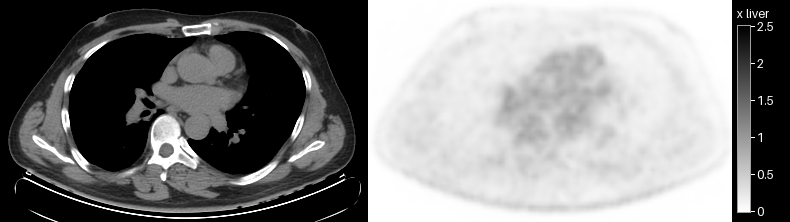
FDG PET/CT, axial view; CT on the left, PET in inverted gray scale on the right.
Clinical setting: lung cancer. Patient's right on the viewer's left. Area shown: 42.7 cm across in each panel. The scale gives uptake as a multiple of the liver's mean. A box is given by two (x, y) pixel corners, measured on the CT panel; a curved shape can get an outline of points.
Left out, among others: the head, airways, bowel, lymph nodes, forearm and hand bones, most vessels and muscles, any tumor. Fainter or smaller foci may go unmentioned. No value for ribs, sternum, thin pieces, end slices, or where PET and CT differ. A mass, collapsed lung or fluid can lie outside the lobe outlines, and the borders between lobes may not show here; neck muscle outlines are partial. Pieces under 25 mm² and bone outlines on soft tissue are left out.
The slice passes through the chest.
[{"structure": "left lower lobe", "location": "(188, 120)-(286, 174)", "uptake": "mean uptake 0.3 times the liver's"}, {"structure": "right lower lobe", "location": "(69, 106)-(150, 170)", "uptake": "mean uptake 0.3 times the liver's"}, {"structure": "right middle lobe", "location": "(69, 74)-(159, 108)", "uptake": "mean uptake 0.2 times the liver's"}, {"structure": "left upper lobe", "location": "(217, 31)-(304, 137)", "uptake": "mean uptake 0.2 times the liver's"}, {"structure": "right upper lobe", "location": "(73, 34)-(194, 84)", "uptake": "mean uptake 0.2 times the liver's"}, {"structure": "left atrium", "location": "(171, 86)-(226, 112)", "uptake": "mean uptake 0.7 times the liver's"}, {"structure": "aorta", "location": "(177, 54)-(208, 81) and (185, 116)-(209, 139)", "uptake": "mean uptake 0.7 times the liver's"}, {"structure": "junction of the right ventricular outflow tract and the main pulmonary artery", "location": "(206, 45)-(233, 74)", "uptake": "mean uptake 0.7 times the liver's"}, {"structure": "left deep back muscles", "location": "(169, 165)-(209, 188)", "uptake": "mean uptake 0.3 times the liver's"}, {"structure": "right deep back muscles", "location": "(134, 165)-(160, 190)", "uptake": "mean uptake 0.3 times the liver's"}, {"structure": "left scapula", "location": "(290, 141)-(323, 161)"}, {"structure": "right scapula", "location": "outline (35, 135) (73, 162) (65, 161) (51, 150) (40, 146) (33, 138)"}, {"structure": "sternum", "location": "(182, 24)-(210, 35)"}, {"structure": "vertebrae (parts of two levels)", "location": "(148, 117)-(195, 168) and (161, 172)-(165, 180)", "uptake": "mean uptake 0.7 times the liver's"}, {"structure": "right ribs", "location": "(85, 42)-(105, 58) and (64, 75)-(73, 92) and (62, 110)-(69, 131) and (72, 150)-(88, 171)"}, {"structure": "left ribs", "location": "(267, 34)-(287, 49) and (303, 71)-(310, 90) and (292, 116)-(303, 139) and (180, 138)-(197, 160) and outline (272, 163) (275, 163) (274, 167) (260, 178) (246, 184) (233, 183) (260, 171)"}]